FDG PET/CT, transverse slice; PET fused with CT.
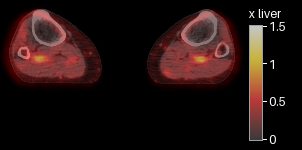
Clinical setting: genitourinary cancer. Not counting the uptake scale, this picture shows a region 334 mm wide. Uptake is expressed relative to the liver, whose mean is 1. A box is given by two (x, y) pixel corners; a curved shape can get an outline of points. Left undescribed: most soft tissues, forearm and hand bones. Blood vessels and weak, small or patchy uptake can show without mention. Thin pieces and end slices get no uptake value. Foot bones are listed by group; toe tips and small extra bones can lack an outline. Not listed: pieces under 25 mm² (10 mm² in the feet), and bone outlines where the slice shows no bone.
The slice passes through the lower legs.
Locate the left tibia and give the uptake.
At (181, 11)-(217, 46); mean uptake 0.1 times the liver's.
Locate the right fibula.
At (18, 47)-(29, 58).
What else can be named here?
Left fibula: (215, 43)-(229, 57); mean uptake 0.2 times the liver's
Right tibia: (32, 10)-(65, 46); mean uptake 0.1 times the liver's